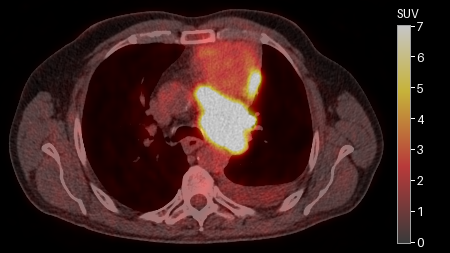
18F-FDG PET/CT, transverse slice; PET fused with CT.
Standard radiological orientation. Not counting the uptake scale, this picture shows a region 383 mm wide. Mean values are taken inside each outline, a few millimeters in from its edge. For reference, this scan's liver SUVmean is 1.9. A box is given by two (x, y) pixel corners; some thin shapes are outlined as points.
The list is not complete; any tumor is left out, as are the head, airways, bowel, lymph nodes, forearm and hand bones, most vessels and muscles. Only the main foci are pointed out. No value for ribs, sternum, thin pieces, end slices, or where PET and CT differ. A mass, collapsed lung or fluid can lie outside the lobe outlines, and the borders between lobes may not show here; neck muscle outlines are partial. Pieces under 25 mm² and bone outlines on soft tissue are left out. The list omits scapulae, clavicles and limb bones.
Chest.
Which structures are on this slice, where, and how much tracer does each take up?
Outlined structures:
- Left lower lobe: (227, 150)-(305, 182); SUVmean 0.6, well below the liver
- Right lower lobe: outline (182, 154) (185, 154) (189, 165) (185, 166) (185, 174) (181, 175) (181, 186) (176, 187) (176, 195) (164, 207) (157, 207) (156, 211) (136, 211) (140, 204) (147, 204) (152, 196) (156, 196) (165, 183) (172, 183) (177, 178) (177, 171) (182, 170)
- Left upper lobe: (248, 42)-(314, 165); SUVmean 0.5, well below the liver
- Right upper lobe: (82, 42)-(185, 207); SUVmean 0.6, well below the liver
- Aorta: (198, 146)-(226, 170) and (161, 83)-(185, 107); SUVmean 1.7, similar to the liver
- Left deep back muscles: (207, 216)-(239, 232); SUVmean 0.8
- Right deep back muscles: (169, 216)-(193, 236)
- Sternum: (180, 29)-(215, 44)
- Vertebrae (parts of two levels): outline (191, 167) (203, 169) (210, 176) (212, 202) (232, 217) (211, 211) (187, 214) (167, 223) (171, 213) (184, 203) (182, 183) and (193, 213)-(207, 225)
- Right ribs: (105, 32)-(143, 57) and (74, 118)-(84, 165) and (91, 186)-(118, 212) and outline (179, 190) (181, 201) (164, 219) (157, 222) (140, 217) (165, 206)
- Left ribs: (259, 35)-(298, 72) and (310, 132)-(318, 171) and outline (216, 189) (234, 203) (253, 212) (244, 215) (233, 212) (215, 199) and (279, 190)-(301, 211)
Increased uptake in the chest, left of the midline, next to the left upper lobe covers (192, 47)-(263, 156) (peak above SUV 7, the top of the scale).